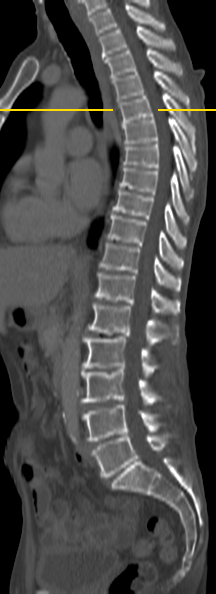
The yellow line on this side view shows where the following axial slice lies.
The line runs through the body of T5.
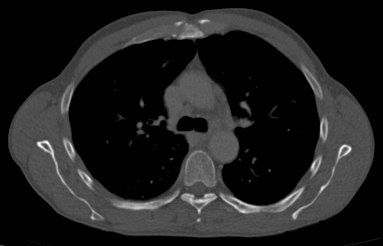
Transverse CT slice, bone window.
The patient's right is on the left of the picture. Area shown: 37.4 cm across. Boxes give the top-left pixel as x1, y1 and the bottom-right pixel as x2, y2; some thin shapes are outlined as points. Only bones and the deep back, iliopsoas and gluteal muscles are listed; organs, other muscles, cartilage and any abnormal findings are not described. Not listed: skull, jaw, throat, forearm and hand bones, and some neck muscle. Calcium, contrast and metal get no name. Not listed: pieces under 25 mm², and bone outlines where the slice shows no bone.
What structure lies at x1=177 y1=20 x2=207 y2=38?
Sternum.
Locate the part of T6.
At x1=204 y1=194 x2=214 y2=197.
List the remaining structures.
Left rib 6: outline 301,188 304,188 299,196 280,211 243,213 220,196 221,193 248,204 271,206
T5: x1=184 y1=151 x2=214 y2=187 and x1=181 y1=194 x2=216 y2=213
Left rib 4: x1=320 y1=118 x2=327 y2=142
Right rib 4: x1=64 y1=138 x2=74 y2=160
Left paraspinal muscles: x1=203 y1=203 x2=234 y2=225
Right rib 6: outline 178,190 178,194 174,198 154,208 126,208 118,207 114,203 114,201 147,203 163,200
Left rib 5: x1=311 y1=157 x2=320 y2=177
Right scapula: outline 42,140 47,140 51,144 59,172 66,184 103,219 92,219 89,207 72,194 61,181 52,157 37,145 37,142
Right rib 3: x1=61 y1=84 x2=73 y2=114
Left scapula: outline 343,144 350,146 351,149 338,160 328,184 311,204 292,219 292,214 308,204 327,181 338,149
Left rib 3: x1=301 y1=64 x2=322 y2=99
Right rib 5: x1=78 y1=169 x2=93 y2=190
Right paraspinal muscles: x1=160 y1=203 x2=194 y2=223
Right rib 2: x1=123 y1=40 x2=133 y2=46